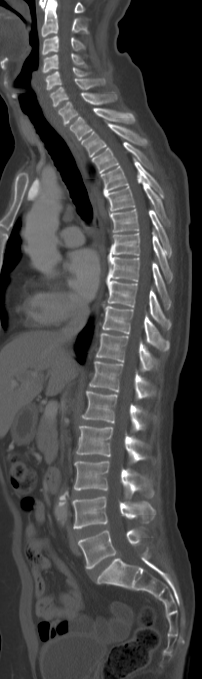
CT, side view through the middle of the spine, bone window.
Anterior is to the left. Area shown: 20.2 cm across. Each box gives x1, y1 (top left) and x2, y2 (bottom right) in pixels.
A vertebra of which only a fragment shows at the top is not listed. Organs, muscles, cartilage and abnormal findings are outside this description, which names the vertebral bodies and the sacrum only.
The vertebral bodies shown are:
- C2: x1=42 y1=0 x2=58 y2=36 (only partly shown)
- C3: x1=43 y1=38 x2=58 y2=51
- C4: x1=43 y1=57 x2=58 y2=70
- C5: x1=47 y1=74 x2=59 y2=86
- C6: x1=52 y1=90 x2=65 y2=102
- C7: x1=60 y1=104 x2=74 y2=121
- T1: x1=72 y1=120 x2=89 y2=136
- T2: x1=84 y1=134 x2=102 y2=153
- T3: x1=95 y1=150 x2=115 y2=170
- T4: x1=103 y1=168 x2=125 y2=189
- T5: x1=108 y1=189 x2=133 y2=209
- T6: x1=112 y1=211 x2=137 y2=231
- T7: x1=111 y1=234 x2=139 y2=254
- T8: x1=111 y1=258 x2=139 y2=279
- T9: x1=109 y1=282 x2=136 y2=305
- T10: x1=103 y1=307 x2=132 y2=332
- T11: x1=98 y1=334 x2=127 y2=360
- T12: x1=92 y1=363 x2=120 y2=389
- L1: x1=86 y1=393 x2=116 y2=420
- L2: x1=78 y1=426 x2=111 y2=455
- L3: x1=75 y1=462 x2=108 y2=489
- L4: x1=73 y1=498 x2=106 y2=527
- L5: x1=80 y1=532 x2=114 y2=566
- Sacrum and coccyx: x1=96 y1=551 x2=180 y2=655